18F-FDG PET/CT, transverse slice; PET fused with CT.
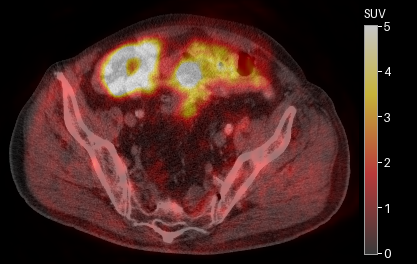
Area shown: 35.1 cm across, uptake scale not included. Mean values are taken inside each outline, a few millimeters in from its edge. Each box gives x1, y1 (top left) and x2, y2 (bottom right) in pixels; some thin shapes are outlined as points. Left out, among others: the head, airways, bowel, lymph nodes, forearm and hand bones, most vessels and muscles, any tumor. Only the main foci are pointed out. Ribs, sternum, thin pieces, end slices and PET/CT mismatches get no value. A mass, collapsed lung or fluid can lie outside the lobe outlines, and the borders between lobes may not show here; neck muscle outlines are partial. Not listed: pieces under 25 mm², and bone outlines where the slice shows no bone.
Pelvis.
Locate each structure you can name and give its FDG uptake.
Left iliac artery: x1=225 y1=123 x2=233 y2=133. Right iliac artery at x1=135 y1=110 x2=144 y2=116. Left iliac vein at x1=214 y1=131 x2=225 y2=145. Right iliac vein: x1=125 y1=113 x2=134 y2=125. Right deep back muscles at x1=142 y1=228 x2=153 y2=233. Left gluteus maximus, x1=215 y1=196 x2=322 y2=239, SUVmean 0.6. The right gluteus maximus is at outline 29,159 49,176 90,194 116,211 124,222 125,232 109,229 38,198 26,173, SUVmean 0.7. Left gluteus medius x1=252 y1=123 x2=333 y2=201: SUVmean 0.9. The right gluteus medius is at outline 38,97 44,99 44,118 51,135 94,174 96,179 93,182 86,184 49,172 29,156 26,122 32,103, SUVmean 0.8. Left gluteus minimus outline 303,113 313,114 318,124 301,152 278,169 263,172 266,163 288,147 296,130 296,119: SUVmean 0.7. Right gluteus minimus outline 52,86 59,93 62,121 84,148 87,159 72,152 49,121 46,105: SUVmean 1.0. Left iliopsoas, outline 291,94 296,97 295,102 282,113 273,132 254,149 239,149 234,138 237,123 264,116, SUVmean 0.9. The right iliopsoas is at x1=74 y1=85 x2=121 y2=138, SUVmean 0.9. The left ilium is at outline 289,106 295,108 295,115 291,119 290,139 285,149 265,163 224,218 217,221 215,213 222,198 222,182 239,156 254,150 274,133, SUVmean 1.1. Right ilium outline 55,73 62,73 70,85 79,115 88,129 113,145 127,182 125,206 115,209 95,172 91,156 68,129 63,86: SUVmean 0.9. Sacrum, outline 129,182 139,207 148,214 157,209 157,202 168,199 176,203 186,216 196,217 203,213 214,196 214,221 205,232 186,229 171,241 165,241 153,227 147,224 134,226 126,216, SUVmean 0.7.
Further areas of uptake in the abdomen or pelvis: x1=104 y1=42 x2=157 y2=95 and x1=175 y1=61 x2=202 y2=88; highest among them: peak above SUV 5, the top of the scale.